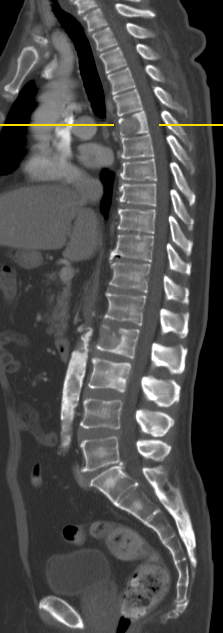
The yellow line on this side view shows where the following axial slice lies.
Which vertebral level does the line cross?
The line runs through the body of T6.
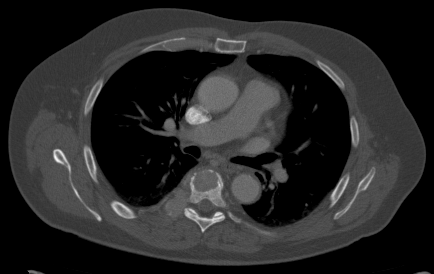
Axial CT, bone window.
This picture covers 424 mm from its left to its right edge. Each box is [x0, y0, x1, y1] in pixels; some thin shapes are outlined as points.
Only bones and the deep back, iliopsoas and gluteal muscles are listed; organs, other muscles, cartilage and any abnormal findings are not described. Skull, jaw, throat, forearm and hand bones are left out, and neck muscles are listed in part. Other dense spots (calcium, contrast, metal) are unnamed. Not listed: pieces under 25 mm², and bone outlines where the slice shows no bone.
The T6 vertebra is at [190, 170, 224, 206] and outline 185,208 195,211 200,217 218,217 223,214 224,218 221,221 213,222 202,230 193,219 185,215. Part of T7 at [214, 211, 221, 215]. Left rib 4: [317, 62, 344, 89]. The left rib 5 is at [350, 117, 358, 147]. Left rib 6 at [330, 176, 347, 207]. The left rib 7 is at [227, 211, 241, 222]. Right rib 3: [140, 41, 166, 52]. Right rib 4 at [83, 80, 101, 115]. Right rib 5: [83, 146, 98, 182]. Right rib 6 at [113, 202, 135, 218]. Sternum: [214, 38, 246, 52]. The left scapula is at outline 372,168 375,172 367,187 357,194 343,214 335,218 335,214 350,201 359,182. Right scapula: outline 55,149 61,150 65,155 70,165 70,176 74,187 85,204 99,215 100,220 75,194 70,184 68,170 53,158. The left paraspinal muscles are at [208, 223, 250, 246]. Right paraspinal muscles at [157, 219, 198, 242].